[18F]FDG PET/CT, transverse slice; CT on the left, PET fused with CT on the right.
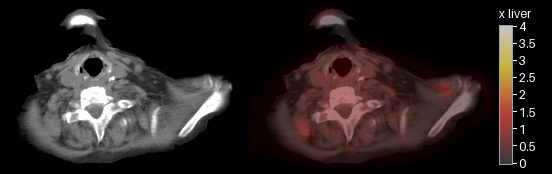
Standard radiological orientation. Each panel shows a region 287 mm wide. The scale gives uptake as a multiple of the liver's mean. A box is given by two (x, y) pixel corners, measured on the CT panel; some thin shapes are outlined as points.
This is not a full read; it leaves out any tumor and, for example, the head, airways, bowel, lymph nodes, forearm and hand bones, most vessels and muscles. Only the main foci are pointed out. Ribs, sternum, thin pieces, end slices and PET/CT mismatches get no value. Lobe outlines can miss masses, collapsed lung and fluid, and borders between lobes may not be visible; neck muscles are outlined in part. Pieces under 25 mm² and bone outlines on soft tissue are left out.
Level of the thoracic inlet.
On this slice:
Left deep back muscles: (105, 122)-(124, 144); mean uptake 0.5 times the liver's
Right deep back muscles: (70, 122)-(93, 145); mean uptake 0.5 times the liver's
Left scapula: outline (213, 92) (220, 92) (221, 95) (215, 109) (203, 115) (188, 132) (180, 134) (182, 128) and (153, 107)-(159, 137)
Vertebrae (parts of three levels): (82, 87)-(103, 93) and (70, 91)-(110, 107) and outline (111, 103) (119, 103) (124, 108) (111, 116) (100, 140) (95, 127) (87, 119) (71, 122) (67, 120) (66, 115) (77, 110) (85, 111) (96, 120) (103, 113) (104, 107)
Right rib: (64, 113)-(71, 119)
Left rib: (118, 100)-(132, 106)